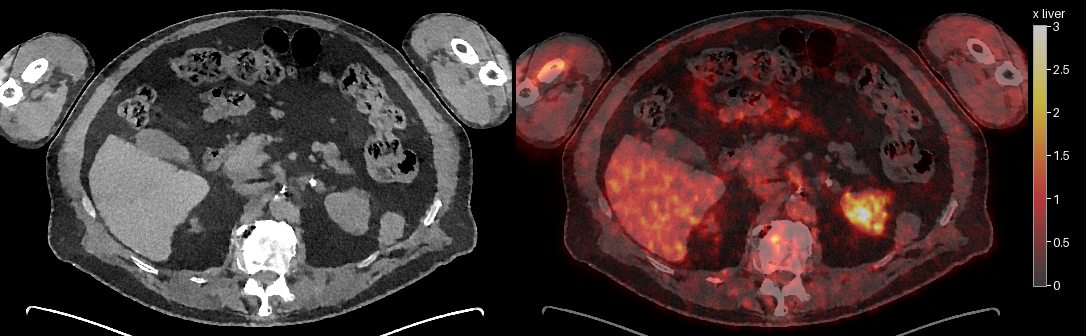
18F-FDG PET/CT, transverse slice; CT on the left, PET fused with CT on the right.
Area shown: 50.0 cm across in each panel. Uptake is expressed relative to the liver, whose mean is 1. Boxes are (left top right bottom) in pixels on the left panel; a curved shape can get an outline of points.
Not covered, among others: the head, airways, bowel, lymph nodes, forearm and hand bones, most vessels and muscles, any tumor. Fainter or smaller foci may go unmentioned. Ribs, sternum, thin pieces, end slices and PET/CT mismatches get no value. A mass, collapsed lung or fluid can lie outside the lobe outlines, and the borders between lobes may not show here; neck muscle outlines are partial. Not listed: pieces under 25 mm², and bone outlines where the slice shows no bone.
Abdominal level.
Anatomy and uptake:
- Left adrenal: (298 175 307 190)
- Gallbladder: (136 129 188 161); about 0.3 x liver
- Left kidney: (324 189 370 233); about 2.0 x liver
- Right kidney: (189 217 203 233)
- Liver: (89 135 208 260); here 1.0 times the whole liver's mean
- Pancreas: (226 134 266 179) and (315 143 350 173); about 0.6 x liver
- Spleen: (381 212 403 245)
- Aorta: (270 195 295 217); about 0.8 x liver
- IVC: (235 183 257 194)
- Portal or splenic vein: (255 154 266 165)
- Left paraspinal muscles: (275 273 356 312); about 0.4 x liver
- Right paraspinal muscles: (169 283 256 312); about 0.4 x liver
- Left psoas muscle: (297 246 302 262)
- Right psoas muscle: (226 256 231 265)
- Vertebrae (parts of two levels): (242 221 295 297) and (238 226 248 234) and (244 278 254 294) and (250 284 271 316) and (267 284 281 294); about 0.8 x liver
- Right ribs: (132 256 156 272) and (191 278 203 282)
- Left ribs: (425 199 440 225) and (360 252 377 266)
Increased uptake in or close to the left kidney lies at (331 202 355 226), (358 224 364 229) and (359 202 362 211); brightest of these: peak above the display maximum of 3 x liver.